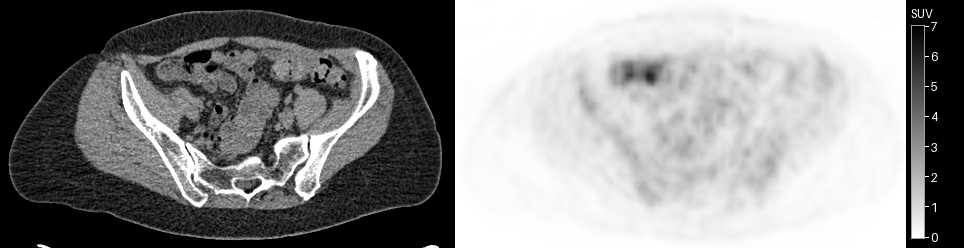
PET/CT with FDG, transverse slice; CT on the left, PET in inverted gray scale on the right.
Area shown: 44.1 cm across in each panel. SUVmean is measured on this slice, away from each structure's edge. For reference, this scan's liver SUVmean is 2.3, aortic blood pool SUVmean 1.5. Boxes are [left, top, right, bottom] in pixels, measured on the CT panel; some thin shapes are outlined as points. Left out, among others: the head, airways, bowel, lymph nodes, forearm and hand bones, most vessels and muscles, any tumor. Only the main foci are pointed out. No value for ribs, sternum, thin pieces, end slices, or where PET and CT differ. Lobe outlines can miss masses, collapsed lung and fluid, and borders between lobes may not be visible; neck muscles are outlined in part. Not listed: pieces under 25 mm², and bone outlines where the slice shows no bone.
Pelvic level.
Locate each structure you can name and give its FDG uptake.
Outlined structures:
- Left iliac artery: [294, 87, 300, 92]
- Right iliac artery: [194, 97, 200, 106]
- Left iliac vein: [280, 108, 294, 127]
- Right iliac vein: [187, 107, 199, 120]
- Left deep back muscles: [255, 190, 294, 209]; SUVmean 0.8
- Right deep back muscles: [212, 194, 243, 207]; SUVmean 0.9
- Right gluteus maximus: outline 86,148 123,157 171,185 177,198 98,166 87,155; SUVmean 0.5
- Left gluteus medius: outline 384,84 391,91 391,110 379,140 336,175 324,180 323,168 335,145 371,112; SUVmean 0.7
- Right gluteus medius: outline 94,74 103,77 103,101 109,120 118,130 151,148 165,165 170,178 161,177 125,153 84,146 78,136 78,114 84,91; SUVmean 0.7
- Right gluteus minimus: outline 110,70 117,73 120,104 143,138 123,129 110,112 106,98; SUVmean 0.8
- Left iliopsoas: [294, 71, 362, 132]; SUVmean 0.9
- Right iliopsoas: outline 127,61 133,62 163,93 186,91 193,97 193,109 184,113 176,126 158,120 138,93 127,69; SUVmean 0.9
- Left ilium: outline 355,50 367,51 376,61 379,92 374,103 331,145 320,168 319,186 310,198 304,200 295,190 295,176 311,155 309,141 312,134 327,133 339,127 360,103 363,81; SUVmean 1.6
- Right ilium: outline 124,70 128,71 143,106 185,145 194,165 194,186 206,198 200,206 184,197 155,145 126,112 121,92 121,73; SUVmean 1.7
- Sacrum: outline 300,136 306,139 308,155 305,160 294,167 283,184 272,184 258,190 248,201 240,193 217,193 195,180 195,161 187,147 202,153 218,168 242,164 249,157 259,157 263,167 270,171 277,161 275,145 286,137; SUVmean 1.4
Further areas of uptake in the abdomen or pelvis: [186, 66, 201, 83] and [170, 66, 180, 79]; brightest of these: peak SUV 6.1 in this picture.